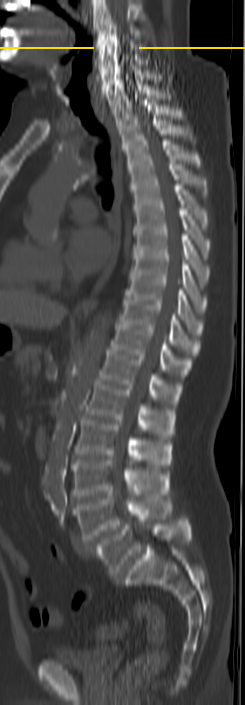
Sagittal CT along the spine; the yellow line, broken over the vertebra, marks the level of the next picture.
The line runs through the body of C4.
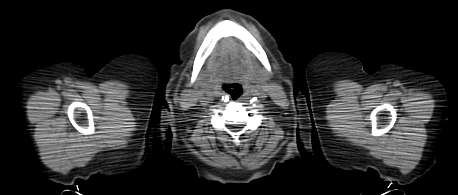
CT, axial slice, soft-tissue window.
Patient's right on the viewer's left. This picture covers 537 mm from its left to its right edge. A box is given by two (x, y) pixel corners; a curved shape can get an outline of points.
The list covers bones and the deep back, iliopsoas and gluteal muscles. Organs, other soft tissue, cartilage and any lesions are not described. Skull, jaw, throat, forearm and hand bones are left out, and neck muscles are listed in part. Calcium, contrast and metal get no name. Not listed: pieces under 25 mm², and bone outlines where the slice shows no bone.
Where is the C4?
At (212, 103)-(263, 144).
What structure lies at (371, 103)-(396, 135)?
Left humerus.
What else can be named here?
Right humerus: (67, 101)-(93, 133)